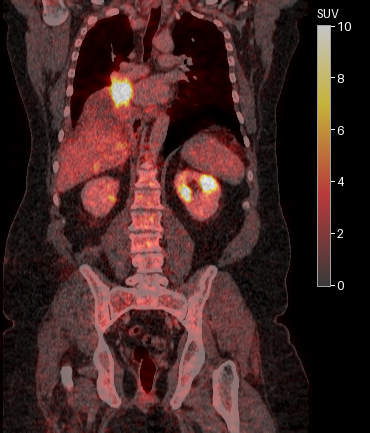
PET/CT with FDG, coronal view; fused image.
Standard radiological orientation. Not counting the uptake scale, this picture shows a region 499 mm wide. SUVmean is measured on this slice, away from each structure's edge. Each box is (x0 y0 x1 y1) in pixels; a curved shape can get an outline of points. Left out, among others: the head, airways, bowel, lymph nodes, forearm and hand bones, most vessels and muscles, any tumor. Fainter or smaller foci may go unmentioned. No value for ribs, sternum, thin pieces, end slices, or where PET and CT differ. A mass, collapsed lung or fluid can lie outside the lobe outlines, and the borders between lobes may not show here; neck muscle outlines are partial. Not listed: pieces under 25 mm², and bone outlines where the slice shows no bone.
The plane lies in the middle of the trunk.
Right adrenal at (118 163 123 170). Left kidney, (174 171 220 220), mean SUV 5.3. The right kidney is at (80 176 118 215), mean SUV 3.0. Liver, (56 127 126 190), mean SUV 2.9. The lower lobe of the left lung is at (164 88 243 156), mean SUV 0.4. Middle lobe of the right lung, (71 82 104 113), mean SUV 0.9. The upper lobe of the left lung is at (172 13 231 91), mean SUV 0.6. Upper lobe of the right lung, (74 15 131 87), mean SUV 0.7. The spleen is at (181 133 243 185), mean SUV 2.0. Left lobe of the thyroid at (162 0 170 12). Right lobe of the thyroid: (144 2 149 6). Left atrium (135 77 168 104): mean SUV 1.9. The aorta is at (148 112 168 160) and (154 36 172 51), mean SUV 1.7. The pulmonary artery is at (116 66 145 81) and (159 54 175 66), mean SUV 1.7. Right gluteus maximus, (39 321 64 391), mean SUV 0.8. Left gluteus medius, (208 272 252 355), mean SUV 1.1. Right gluteus medius (52 270 91 331): mean SUV 0.7. The left gluteus minimus is at (205 328 217 357), mean SUV 1.0. Left psoas muscle, (163 208 191 276), mean SUV 1.1. Left iliopsoas muscle at (185 272 199 288). Right psoas muscle, (103 201 128 273), mean SUV 1.1. The right iliacus muscle is at (96 270 103 278). Left iliac bone, acetabulum and ischium, outline 210,266 216,266 217,273 211,283 209,295 201,313 201,340 204,359 185,395 182,397 179,406 172,408 170,399 178,385 180,358 188,338 188,332 182,323 187,312 187,302 201,290 200,281, mean SUV 1.6. Right iliac bone and ischium outline 80,264 87,264 93,275 107,289 106,306 111,323 104,328 102,338 111,354 112,383 120,399 120,404 117,408 110,406 106,400 103,400 98,395 96,385 98,375 91,361 98,338 94,325 94,302 86,279 79,273: mean SUV 1.9. The sacrum is at (107 287 186 320), mean SUV 2.2. Left clavicle: (206 0 216 3). Right clavicle: (91 0 102 5). Left femur, (212 360 238 432), mean SUV 1.2. Right femur: (61 366 72 389). Right humerus (41 0 67 25): mean SUV 0.9. Vertebrae (parts of 7 levels) (141 165 148 166) and (135 171 158 186) and (131 189 162 207) and (128 212 162 230) and (129 232 160 252) and (132 253 162 271) and (126 274 167 290): mean SUV 3.2. Right ribs: (106 9 117 16) and (88 17 95 23) and (80 28 85 35) and (75 39 81 46) and (71 52 78 59) and (68 69 74 78) and (66 86 72 95) and (63 107 68 115) and (59 129 62 140) and (53 161 57 171) and (53 195 57 203). Left ribs at (191 11 203 18) and (214 21 220 25) and (224 32 229 38) and (225 43 231 50) and (228 56 234 65) and (230 73 234 81) and (232 92 237 102) and (236 112 242 123) and (244 137 248 145) and (247 171 251 179) and (244 201 248 205).
On PET there is increased uptake at (177 171 192 203) and (197 174 217 196), in or next to the left kidney (highest among them: peak above the display maximum of SUV 10). On PET there is increased uptake at (108 195 115 201), in or next to the right kidney (SUV up to 6.4 here).
An area of increased uptake lies in the chest, right of the midline, next to the pulmonary artery, covering (106 73 132 110); peak above the display maximum of SUV 10.